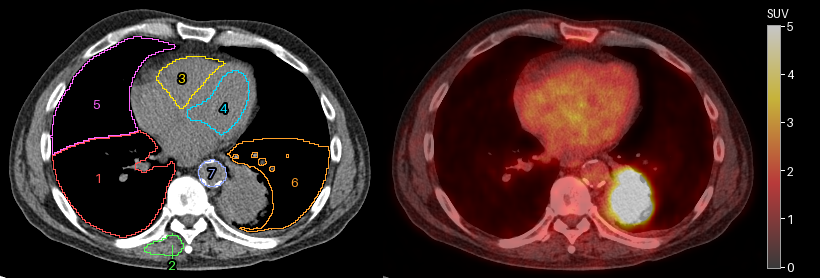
PET/CT with FDG, axial slice; left: CT; right: fused PET/CT.
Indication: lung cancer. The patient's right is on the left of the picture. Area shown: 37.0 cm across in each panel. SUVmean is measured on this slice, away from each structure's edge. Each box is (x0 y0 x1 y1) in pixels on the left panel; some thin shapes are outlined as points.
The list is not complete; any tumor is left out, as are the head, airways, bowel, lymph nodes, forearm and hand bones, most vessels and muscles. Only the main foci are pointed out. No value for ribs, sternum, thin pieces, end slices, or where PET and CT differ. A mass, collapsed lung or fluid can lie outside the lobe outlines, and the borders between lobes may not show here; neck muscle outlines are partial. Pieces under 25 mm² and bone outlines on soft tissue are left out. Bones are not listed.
Chest.
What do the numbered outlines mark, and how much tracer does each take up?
1: right lower lobe, SUVmean 0.6
2: right deep back muscles, SUVmean 1.0
3: right ventricle, SUVmean 2.0
4: left ventricle, SUVmean 2.2
5: right middle lobe, SUVmean 0.4
6: left lower lobe, SUVmean 0.7
7: aorta, SUVmean 2.0
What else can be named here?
Left upper lobe: (222 47 328 145); SUVmean 0.4
Myocardium: outline 236,61 248,64 254,70 258,100 245,131 226,140 221,136 238,122 249,100 249,81 243,72 238,69 227,71 209,97 189,108 187,104 219,67; SUVmean 1.7
Left atrium: (164 121 220 157); SUVmean 2.1
Right atrium: (130 79 180 137); SUVmean 2.1
Left deep back muscles: (195 235 238 257); SUVmean 1.0
Focal uptake in the chest, left of the midline, next to the left lower lobe, at (227 169 270 224): peak above SUV 5, the top of the scale.